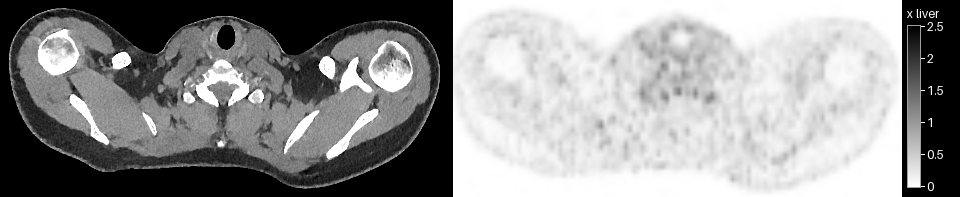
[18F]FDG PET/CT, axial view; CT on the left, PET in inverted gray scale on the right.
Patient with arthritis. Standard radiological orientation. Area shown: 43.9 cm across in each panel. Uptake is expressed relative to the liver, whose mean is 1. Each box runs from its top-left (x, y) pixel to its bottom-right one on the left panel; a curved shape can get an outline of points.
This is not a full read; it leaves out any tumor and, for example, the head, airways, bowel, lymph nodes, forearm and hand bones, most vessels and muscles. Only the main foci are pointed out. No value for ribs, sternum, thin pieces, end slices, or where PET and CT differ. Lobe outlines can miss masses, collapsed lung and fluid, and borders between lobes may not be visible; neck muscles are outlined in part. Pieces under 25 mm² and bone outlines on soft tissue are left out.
Lower neck and top of the chest.
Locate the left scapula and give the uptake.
At (341, 54) to (377, 94) and outline (370, 109) (375, 109) (377, 114) (353, 132) (337, 156) (325, 159) (324, 152) (331, 144) (348, 130) (362, 112) and outline (324, 109) (327, 109) (326, 113) (315, 125) (318, 126) (316, 133) (313, 128) (306, 142) (287, 151) (290, 138) (296, 134) (304, 134) (313, 117); about 0.4 x liver.
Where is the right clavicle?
At (113, 49) to (132, 67).
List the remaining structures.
Right humerus: (37, 26) to (80, 76); about 0.1 x liver
Left paraspinal muscles: (229, 103) to (257, 140); about 0.3 x liver
Left clavicle: (318, 54) to (334, 76)
Right lobe of the thyroid: (202, 37) to (211, 56)
Left lobe of the thyroid: (238, 42) to (246, 56)
Left humerus: (368, 40) to (413, 93); about 0.1 x liver
Right scapula: outline (72, 95) (82, 98) (88, 105) (95, 124) (111, 144) (109, 150) (93, 137) (89, 120) (70, 102) and (143, 114) to (154, 133)
Right paraspinal muscles: (184, 103) to (214, 137); about 0.3 x liver
Vertebrae (parts of two levels): (186, 68) to (240, 87) and (199, 88) to (212, 96) and (233, 88) to (263, 104) and (198, 89) to (214, 104) and (182, 91) to (198, 105) and (232, 95) to (240, 102) and (216, 106) to (226, 148); about 0.8 x liver